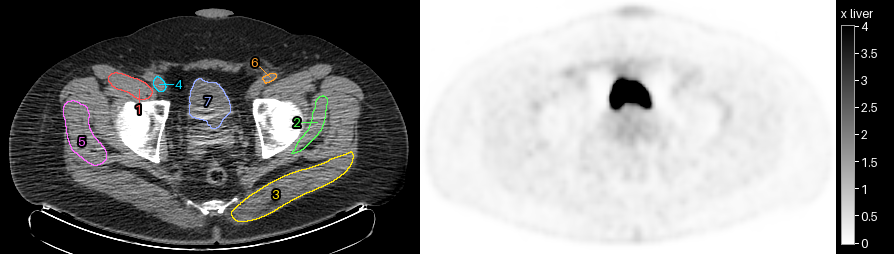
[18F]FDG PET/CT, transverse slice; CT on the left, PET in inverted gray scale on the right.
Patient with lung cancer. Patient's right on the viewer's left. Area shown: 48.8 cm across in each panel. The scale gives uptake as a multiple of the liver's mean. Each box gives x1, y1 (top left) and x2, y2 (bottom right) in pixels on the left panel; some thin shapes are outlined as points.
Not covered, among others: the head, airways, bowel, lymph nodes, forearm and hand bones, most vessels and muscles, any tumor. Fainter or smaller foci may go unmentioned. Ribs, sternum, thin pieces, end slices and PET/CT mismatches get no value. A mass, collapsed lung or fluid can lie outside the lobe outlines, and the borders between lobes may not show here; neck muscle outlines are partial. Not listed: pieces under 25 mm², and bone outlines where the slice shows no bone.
Pelvis.
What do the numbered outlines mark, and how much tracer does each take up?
1: right iliopsoas, mean uptake 0.3 times the liver's
2: left gluteus minimus, mean uptake 0.3 times the liver's
3: left gluteus maximus, mean uptake 0.3 times the liver's
4: right external iliac or femoral vein
5: right gluteus medius, mean uptake 0.4 times the liver's
6: left external iliac or femoral artery
7: urinary bladder, peak above 4 times the liver's mean, the top of the scale
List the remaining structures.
Right external iliac or femoral artery: x1=144 y1=72 x2=155 y2=80
Left external iliac or femoral vein: x1=248 y1=79 x2=264 y2=97
Right gluteus maximus: outline 71,151 98,169 127,174 157,187 190,211 195,223 191,226 180,226 168,222 132,204 80,184 70,173; mean uptake 0.3 times the liver's
Left gluteus medius: x1=306 y1=103 x2=355 y2=160; mean uptake 0.3 times the liver's
Right gluteus minimus: outline 101,114 106,118 112,133 128,152 115,149 98,132 95,121; mean uptake 0.4 times the liver's
Left iliopsoas: x1=264 y1=72 x2=320 y2=98; mean uptake 0.3 times the liver's
Left ilium and acetabulum: x1=253 y1=99 x2=299 y2=158; mean uptake 0.2 times the liver's
Right ilium and acetabulum: x1=123 y1=101 x2=168 y2=162; mean uptake 0.2 times the liver's
Coccyx or lowest sacrum: x1=188 y1=199 x2=236 y2=214
Left femur: x1=272 y1=105 x2=302 y2=132
Right femur: x1=115 y1=107 x2=148 y2=138; mean uptake 0.2 times the liver's
Increased uptake in or close to the urinary bladder lies at x1=189 y1=76 x2=231 y2=110; peak above 4 times the liver's mean, the top of the scale.